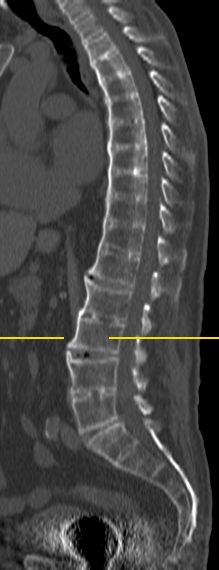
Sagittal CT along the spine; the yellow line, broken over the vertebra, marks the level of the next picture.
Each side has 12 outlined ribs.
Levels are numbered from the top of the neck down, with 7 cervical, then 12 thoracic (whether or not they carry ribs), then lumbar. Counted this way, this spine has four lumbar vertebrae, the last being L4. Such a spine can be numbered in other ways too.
Level: L2.
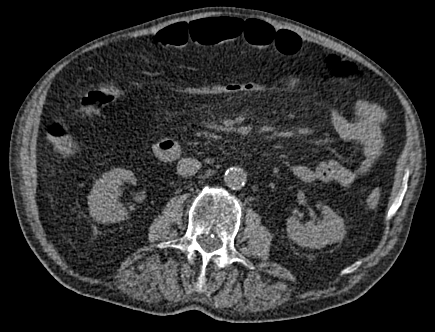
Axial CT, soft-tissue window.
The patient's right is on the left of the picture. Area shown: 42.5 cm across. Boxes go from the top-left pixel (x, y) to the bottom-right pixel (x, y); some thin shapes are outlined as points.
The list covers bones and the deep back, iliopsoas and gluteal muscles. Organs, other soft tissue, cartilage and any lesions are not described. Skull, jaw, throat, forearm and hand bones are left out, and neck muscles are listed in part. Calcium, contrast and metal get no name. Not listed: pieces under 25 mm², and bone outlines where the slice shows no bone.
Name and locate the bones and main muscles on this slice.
Structures:
- Part of L1: (212, 257) to (221, 266) and (199, 276) to (203, 283)
- L2: outline (206, 187) (221, 188) (237, 201) (240, 216) (232, 246) (254, 267) (241, 261) (222, 264) (222, 256) (213, 253) (206, 262) (205, 272) (199, 277) (202, 254) (197, 249) (158, 246) (186, 235) (190, 208)
- Left rib 10: (389, 185) to (406, 215)
- Left rib 11: (343, 261) to (360, 272)
- Left paraspinal muscles: (210, 268) to (283, 309)
- Right paraspinal muscles: (119, 251) to (195, 300)
- Left psoas muscle: (244, 211) to (269, 257)
- Right psoas muscle: (152, 197) to (181, 240)